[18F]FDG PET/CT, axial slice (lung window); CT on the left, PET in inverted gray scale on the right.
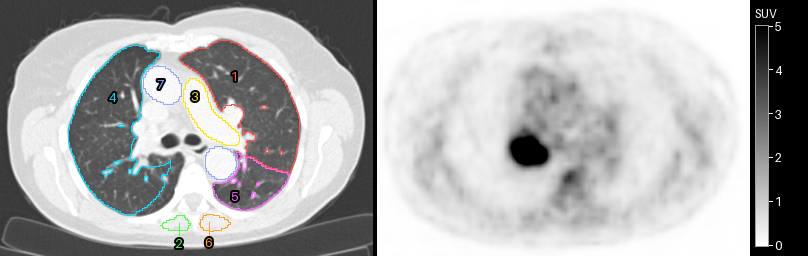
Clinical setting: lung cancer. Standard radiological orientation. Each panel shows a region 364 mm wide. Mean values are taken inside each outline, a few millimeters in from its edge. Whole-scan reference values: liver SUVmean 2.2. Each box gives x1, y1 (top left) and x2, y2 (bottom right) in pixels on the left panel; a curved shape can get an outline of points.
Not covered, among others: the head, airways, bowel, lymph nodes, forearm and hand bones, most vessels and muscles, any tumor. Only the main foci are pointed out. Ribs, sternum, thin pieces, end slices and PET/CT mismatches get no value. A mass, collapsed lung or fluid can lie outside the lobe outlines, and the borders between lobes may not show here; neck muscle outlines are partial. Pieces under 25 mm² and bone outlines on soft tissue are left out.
Thoracic level.
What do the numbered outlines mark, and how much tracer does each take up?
1: left upper lobe, SUVmean 0.5, well below the liver
2: right deep back muscles, SUVmean 1.0
3: pulmonary artery, SUVmean 1.6, below the liver
4: right upper lobe, SUVmean 0.5, well below the liver
5: left lower lobe, SUVmean 0.6, well below the liver
6: left deep back muscles, SUVmean 1.3
7: aorta, SUVmean 1.7, below the liver
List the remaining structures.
Right lower lobe: outline 176,152 181,153 184,161 171,198 158,210 136,214 147,208 165,187 171,155
Left scapula: outline 325,126 330,127 331,131 321,145 321,161 306,193 303,195 303,190 311,179 319,160 318,142 321,130
Right scapula: outline 45,147 51,147 54,150 58,181 63,192 71,201 75,214 71,211 56,182 55,168 45,155
Sternum: x1=164 y1=36 x2=189 y2=51
Vertebrae (parts of two levels): x1=179 y1=165 x2=208 y2=194 and x1=179 y1=200 x2=187 y2=210 and x1=197 y1=200 x2=207 y2=210 and x1=186 y1=214 x2=198 y2=228 and x1=163 y1=214 x2=173 y2=219; SUVmean 3.1
Right ribs: x1=71 y1=71 x2=91 y2=105 and x1=60 y1=126 x2=67 y2=151 and x1=69 y1=163 x2=87 y2=198 and outline 176,189 180,193 180,199 165,215 153,222 132,221 163,209 174,198
Left ribs: x1=271 y1=62 x2=292 y2=84 and x1=297 y1=98 x2=305 y2=127 and x1=288 y1=152 x2=302 y2=188 and x1=207 y1=190 x2=248 y2=217
A focus of increased uptake lies in the right lung field, in or next to the right upper lobe, at x1=131 y1=133 x2=172 y2=166; peak above SUV 5, the top of the scale.